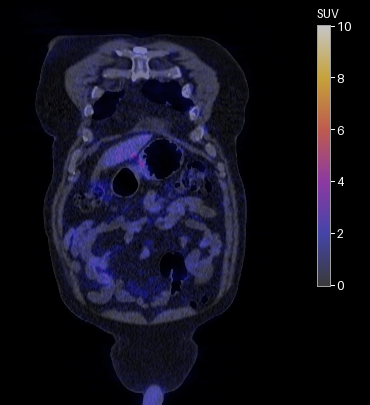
FDG PET/CT, coronal reformat; fused image.
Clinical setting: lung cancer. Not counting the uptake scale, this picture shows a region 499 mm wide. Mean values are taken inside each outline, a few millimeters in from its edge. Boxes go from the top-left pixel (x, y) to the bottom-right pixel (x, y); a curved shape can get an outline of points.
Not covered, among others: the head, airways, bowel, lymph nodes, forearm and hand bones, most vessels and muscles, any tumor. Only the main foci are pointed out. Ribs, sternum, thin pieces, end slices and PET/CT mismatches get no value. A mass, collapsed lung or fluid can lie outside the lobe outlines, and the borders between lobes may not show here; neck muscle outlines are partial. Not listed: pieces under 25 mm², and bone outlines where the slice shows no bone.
The plane lies in the front part of the trunk.
On this slice:
Liver: outline (136, 135) (151, 135) (151, 138) (135, 155) (122, 160) (111, 168) (101, 170) (95, 181) (91, 183) (92, 172) (99, 157) (110, 146) (131, 139); SUVmean about 1.9
Right middle lobe: (94, 101) to (115, 117)
Left upper lobe: (143, 82) to (191, 110)
Right upper lobe: (94, 94) to (118, 108)
Stomach: (110, 139) to (182, 198); SUVmean about 0.4
Sternum: (130, 47) to (150, 80)
Right ribs: (92, 86) to (96, 96) and (84, 107) to (86, 115)
Left ribs: (175, 67) to (180, 76) and (183, 84) to (189, 96) and (190, 107) to (198, 119) and (199, 129) to (203, 132)